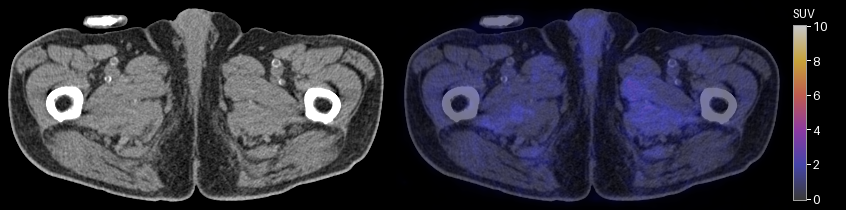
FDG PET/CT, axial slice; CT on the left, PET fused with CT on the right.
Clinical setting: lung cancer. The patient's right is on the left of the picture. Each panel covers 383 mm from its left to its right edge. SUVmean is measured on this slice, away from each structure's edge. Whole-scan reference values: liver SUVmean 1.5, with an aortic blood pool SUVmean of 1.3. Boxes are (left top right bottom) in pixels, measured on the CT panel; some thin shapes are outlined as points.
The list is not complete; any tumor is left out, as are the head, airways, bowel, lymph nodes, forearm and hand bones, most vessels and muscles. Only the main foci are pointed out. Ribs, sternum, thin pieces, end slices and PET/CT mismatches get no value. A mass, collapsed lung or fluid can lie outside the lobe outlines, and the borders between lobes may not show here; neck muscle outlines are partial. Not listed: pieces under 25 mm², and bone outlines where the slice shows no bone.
Level of the upper thighs, below the pelvic bones.
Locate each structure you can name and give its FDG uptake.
Anatomy and uptake:
- Left gluteus maximus: (245 133 335 183); SUVmean 0.6
- Right gluteus maximus: (48 133 155 188); SUVmean 0.7
- Left femur: (304 87 340 123); SUVmean 0.6
- Right femur: (46 86 82 121); SUVmean 0.7